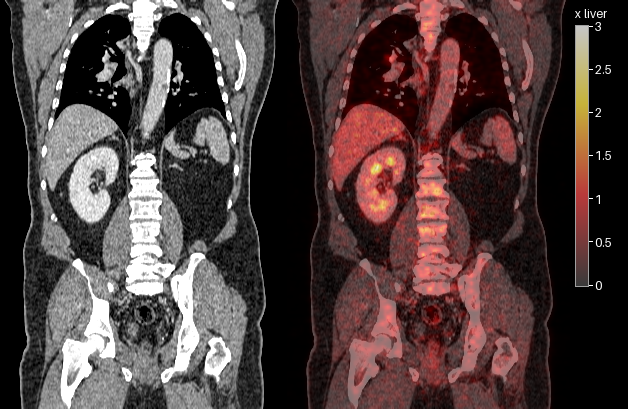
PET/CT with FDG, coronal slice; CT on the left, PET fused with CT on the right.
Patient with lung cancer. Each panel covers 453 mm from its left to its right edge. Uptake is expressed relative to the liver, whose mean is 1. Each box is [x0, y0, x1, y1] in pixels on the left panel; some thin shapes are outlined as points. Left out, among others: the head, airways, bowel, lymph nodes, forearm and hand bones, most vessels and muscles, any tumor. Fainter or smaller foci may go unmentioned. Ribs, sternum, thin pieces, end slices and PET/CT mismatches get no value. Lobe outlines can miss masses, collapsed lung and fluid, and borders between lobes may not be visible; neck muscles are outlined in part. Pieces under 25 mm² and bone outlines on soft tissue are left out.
The plane lies in the back part of the trunk.
Right adrenal gland: [109, 133, 118, 140]. The right kidney is at [69, 146, 118, 220], mean uptake 1.1 times the liver's. Liver, [45, 105, 117, 188], mean uptake on this slice 1.0 times the whole liver's mean. Left lower lobe, [165, 58, 223, 132] and [172, 71, 175, 76], mean uptake 0.2 times the liver's. Right lower lobe [56, 83, 130, 132]: mean uptake 0.3 times the liver's. The right middle lobe is at [77, 77, 96, 83] and [62, 84, 66, 87]. Left upper lobe, [158, 13, 216, 80], mean uptake 0.2 times the liver's. The right upper lobe is at [63, 15, 129, 85], mean uptake 0.2 times the liver's. Spleen [192, 118, 228, 164] and [165, 129, 189, 158] and [204, 159, 206, 162]: mean uptake 0.6 times the liver's. The aorta is at [142, 39, 172, 136], mean uptake 0.6 times the liver's. Portal and splenic vein at [189, 148, 195, 153]. Pulmonary artery at [104, 69, 109, 76]. Left gluteus maximus [232, 296, 244, 344]: mean uptake 0.2 times the liver's. The left gluteus medius is at [194, 261, 235, 337], mean uptake 0.3 times the liver's. The right gluteus medius is at [48, 266, 83, 342], mean uptake 0.3 times the liver's. The left gluteus minimus is at [199, 325, 208, 335]. Right gluteus minimus outline 86,298 89,298 91,304 89,322 80,333 68,335 74,329 81,316: mean uptake 0.3 times the liver's. Left psoas, [160, 193, 181, 254], mean uptake 0.3 times the liver's. Right iliopsoas [86, 197, 128, 295]: mean uptake 0.4 times the liver's. The left ilium, acetabulum and ischium are at outline 192,253 202,253 203,255 195,266 191,278 191,320 197,332 197,342 189,356 186,369 174,370 169,380 162,382 162,371 165,368 172,368 175,363 177,336 184,320 184,315 177,305 176,299 177,285 179,284 177,274 184,273, mean uptake 0.6 times the liver's. Right ilium and acetabulum outline 76,259 81,261 96,294 108,302 108,325 114,343 113,357 102,355 102,351 107,346 105,340 87,335 86,330 90,322 93,302 88,288 88,281 73,264: mean uptake 0.7 times the liver's. The right inferior pubic (ischiopubic) ramus is at [121, 368, 131, 380]. Right ilium at [107, 283, 111, 290]. Sacrum, [126, 281, 162, 294] and [170, 276, 178, 297], mean uptake 0.8 times the liver's. Left femur, [204, 338, 230, 380], mean uptake 0.5 times the liver's. Right femur, [60, 334, 103, 408], mean uptake 0.5 times the liver's. The left scapula is at [235, 41, 245, 89] and [222, 0, 233, 10], mean uptake 0.5 times the liver's. Vertebrae (parts of 12 levels) [137, 0, 147, 3] and [133, 0, 159, 16] and [162, 0, 164, 3] and [134, 17, 152, 31] and [134, 32, 150, 44] and [138, 45, 146, 52] and [135, 154, 144, 157] and [130, 159, 153, 175] and [128, 180, 161, 196] and [129, 201, 160, 219] and [130, 221, 158, 241] and [130, 244, 161, 256] and [133, 253, 151, 262] and [126, 263, 156, 280] and [153, 263, 174, 277]: mean uptake 1.1 times the liver's. Right ribs at [107, 2, 127, 12] and [128, 13, 131, 20] and [85, 21, 92, 27] and [71, 34, 76, 42] and [63, 49, 68, 57] and [60, 64, 64, 72] and [56, 81, 61, 89] and [53, 99, 58, 108] and [48, 118, 52, 128] and [41, 144, 45, 155] and [41, 180, 44, 188] and [51, 214, 56, 220]. The left ribs are at [166, 0, 175, 7] and [154, 15, 159, 20] and [191, 17, 199, 23] and [204, 32, 209, 40] and [212, 49, 217, 55] and [215, 62, 220, 70] and [217, 77, 222, 85] and [222, 94, 226, 102] and [226, 111, 230, 121] and [231, 131, 234, 142] and [234, 165, 237, 173] and [227, 199, 230, 207].
On PET there is increased uptake at [85, 165, 92, 172] and [101, 158, 104, 162], in or next to the right kidney (brightest of these: peak uptake 2.6 times the liver's mean).